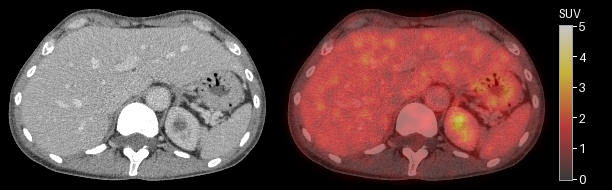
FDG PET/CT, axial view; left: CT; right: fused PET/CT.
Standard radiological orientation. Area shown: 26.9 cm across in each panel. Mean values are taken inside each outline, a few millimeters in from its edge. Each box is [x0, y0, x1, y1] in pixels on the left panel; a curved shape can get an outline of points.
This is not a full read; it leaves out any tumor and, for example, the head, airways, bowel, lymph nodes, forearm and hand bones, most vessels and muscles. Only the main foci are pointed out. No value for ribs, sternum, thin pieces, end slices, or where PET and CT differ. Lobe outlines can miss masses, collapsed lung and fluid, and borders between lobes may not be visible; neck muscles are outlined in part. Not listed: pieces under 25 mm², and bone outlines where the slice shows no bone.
The slice passes through the abdomen.
The left kidney is at [165, 107, 198, 149], SUVmean about 2.5. Liver [22, 27, 235, 153]: SUVmean about 1.7. Spleen, [199, 103, 250, 158], SUVmean about 1.6. Stomach [199, 70, 241, 109]: SUVmean about 2.1. Aorta [147, 88, 169, 110]: SUVmean about 1.3. Inferior vena cava [104, 90, 130, 112]: SUVmean about 1.3. Portal and splenic vein: [116, 56, 138, 70]. Left deep back muscles, [140, 153, 196, 176], SUVmean about 0.6. The right deep back muscles are at [79, 153, 127, 173], SUVmean about 0.6. The vertebra is at [117, 103, 158, 136] and [124, 148, 147, 175]. Right ribs: [42, 45, 51, 54] and [28, 67, 35, 76] and [16, 93, 20, 102] and [23, 129, 30, 139] and [86, 146, 103, 153] and [50, 154, 61, 161]. Left ribs at [231, 46, 239, 54] and [245, 70, 252, 79] and [254, 95, 258, 106] and [241, 133, 248, 144] and [176, 152, 188, 156] and [209, 159, 219, 166].